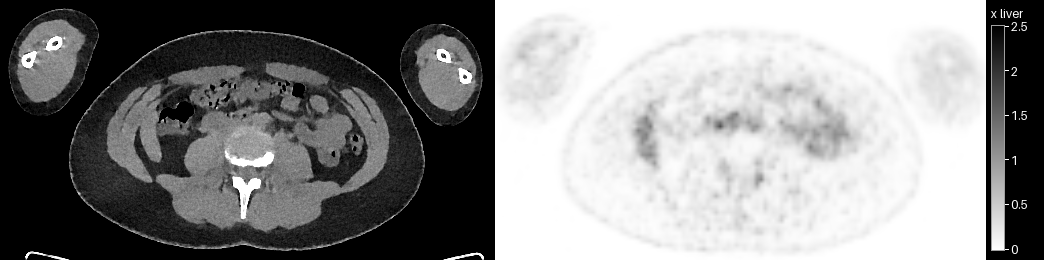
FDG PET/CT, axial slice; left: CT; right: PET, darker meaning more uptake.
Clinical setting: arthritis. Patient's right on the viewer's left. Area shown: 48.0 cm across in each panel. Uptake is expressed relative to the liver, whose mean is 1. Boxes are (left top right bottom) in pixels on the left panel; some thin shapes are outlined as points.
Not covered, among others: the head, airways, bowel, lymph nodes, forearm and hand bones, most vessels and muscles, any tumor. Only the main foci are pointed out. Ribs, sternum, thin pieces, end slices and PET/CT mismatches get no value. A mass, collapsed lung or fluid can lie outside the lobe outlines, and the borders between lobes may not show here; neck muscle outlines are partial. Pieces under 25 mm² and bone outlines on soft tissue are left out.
Abdomen.
Structures:
- Liver: (141 115 160 159); mean uptake on this slice 1.0 times the whole liver's mean
- Aorta: (252 112 269 128); mean uptake 0.7 times the liver's
- Left deep back muscles: (251 186 316 228); mean uptake 0.2 times the liver's
- Right deep back muscles: (177 183 237 225); mean uptake 0.2 times the liver's
- Left psoas: (275 136 310 179); mean uptake 0.2 times the liver's
- Right psoas: (186 130 222 172); mean uptake 0.2 times the liver's
- Vertebra: outline 233,177 240,178 244,188 253,178 261,181 260,187 249,194 243,219 239,217 239,194 233,187